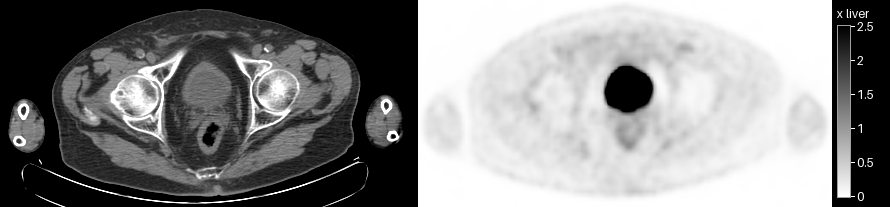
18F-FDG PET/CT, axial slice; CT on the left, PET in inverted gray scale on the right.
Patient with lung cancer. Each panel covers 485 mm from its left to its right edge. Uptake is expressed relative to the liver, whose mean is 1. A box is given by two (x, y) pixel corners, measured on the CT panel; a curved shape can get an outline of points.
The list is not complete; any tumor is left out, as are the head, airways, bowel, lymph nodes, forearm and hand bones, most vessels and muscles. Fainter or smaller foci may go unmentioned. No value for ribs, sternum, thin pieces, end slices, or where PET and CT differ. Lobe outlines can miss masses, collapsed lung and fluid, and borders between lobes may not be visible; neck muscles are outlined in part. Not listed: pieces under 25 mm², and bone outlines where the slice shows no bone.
Pelvis.
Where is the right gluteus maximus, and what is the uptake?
Outline (89, 132) (113, 136) (150, 151) (179, 167) (188, 175) (189, 180) (180, 182) (121, 165) (88, 137); mean uptake 0.3 times the liver's.
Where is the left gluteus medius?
At (315, 72)-(346, 116).
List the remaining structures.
Left femoral artery: (264, 44)-(272, 51)
Right femur: (109, 74)-(158, 116); mean uptake 0.2 times the liver's
Coccyx or lowest sacrum: (193, 168)-(218, 178)
Left external iliac or femoral vein: (251, 45)-(261, 57)
Right gluteus minimus: (85, 86)-(100, 113)
Right femoral artery: (136, 50)-(144, 58)
Left iliopsoas: (270, 45)-(304, 65); mean uptake 0.3 times the liver's
Right gluteus medius: (62, 83)-(88, 122); mean uptake 0.3 times the liver's
Right iliopsoas: (102, 53)-(136, 70); mean uptake 0.3 times the liver's
Right hip bone around the acetabulum: outline (180, 51) (183, 51) (182, 57) (162, 86) (161, 140) (130, 127) (123, 117) (126, 114) (142, 113) (153, 93) (149, 83) (139, 76) (139, 70) (161, 64); mean uptake 0.3 times the liver's
Left gluteus maximus: outline (324, 120) (325, 123) (296, 154) (247, 174) (227, 174) (228, 169) (238, 160) (276, 136) (301, 125); mean uptake 0.3 times the liver's
Left gluteus minimus: outline (319, 65) (325, 70) (320, 92) (311, 106) (302, 111) (301, 106) (316, 79) (316, 69)
Urinary bladder: (183, 62)-(231, 106); peak over 2.5 x liver, where the scale ends
Left hip bone around the acetabulum: outline (234, 54) (251, 60) (270, 62) (271, 71) (259, 83) (259, 94) (269, 104) (289, 109) (279, 121) (249, 135) (247, 132) (252, 121) (250, 80) (240, 68); mean uptake 0.3 times the liver's
Right femoral vein: (146, 52)-(156, 63)
Left femur: (257, 68)-(299, 111); mean uptake 0.1 times the liver's